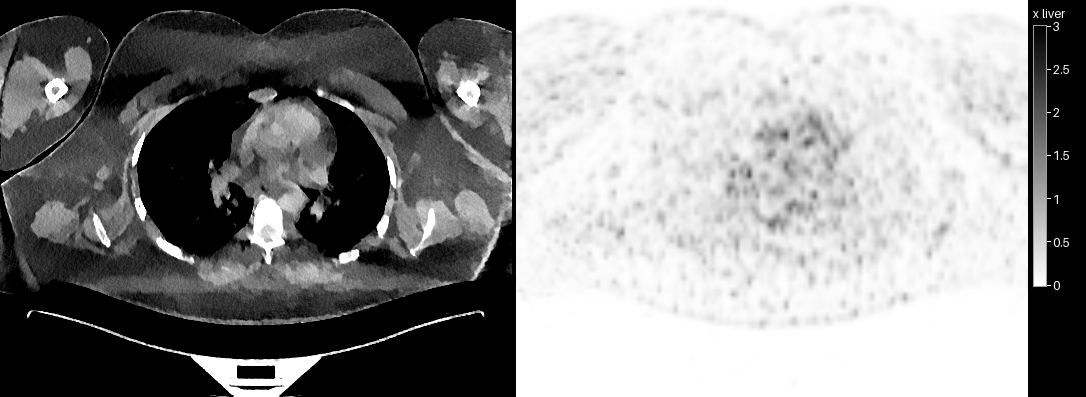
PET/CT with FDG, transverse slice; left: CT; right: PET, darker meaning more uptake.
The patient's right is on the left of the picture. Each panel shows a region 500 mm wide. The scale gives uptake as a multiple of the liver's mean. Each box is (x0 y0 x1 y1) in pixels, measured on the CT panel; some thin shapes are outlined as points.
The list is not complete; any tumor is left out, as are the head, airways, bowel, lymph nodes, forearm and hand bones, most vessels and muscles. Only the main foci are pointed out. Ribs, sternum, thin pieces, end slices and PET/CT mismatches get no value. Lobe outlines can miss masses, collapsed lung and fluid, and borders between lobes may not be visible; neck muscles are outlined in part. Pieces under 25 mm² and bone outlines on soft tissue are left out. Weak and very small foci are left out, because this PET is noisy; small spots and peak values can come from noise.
The slice passes through the chest.
Left lower lobe, (296 207 360 253), mean uptake 0.4 times the liver's. Right lower lobe (140 187 252 255): mean uptake 0.4 times the liver's. Right middle lobe, (138 98 240 190), mean uptake 0.3 times the liver's. Left upper lobe, (313 96 389 240), mean uptake 0.3 times the liver's. The right upper lobe is at (204 96 257 120). Left atrium: (264 162 293 179). Right atrium: (243 120 257 139). The aorta is at (256 125 289 151) and (279 187 304 212), mean uptake 0.9 times the liver's. The junction of the right ventricular outflow tract and the main pulmonary artery is at (278 103 320 141), mean uptake 0.9 times the liver's. Pulmonary artery at (223 177 230 182). The left deep back muscles are at (274 248 308 272), mean uptake 0.4 times the liver's. The right deep back muscles are at (223 246 262 272), mean uptake 0.2 times the liver's. Left humerus (457 79 479 104): mean uptake 0.3 times the liver's. Right humerus (44 76 66 101): mean uptake 0.3 times the liver's. Left scapula: outline 430,210 435,213 435,223 424,241 423,249 413,253 411,250 418,246 424,235. Right scapula at (93 216 109 244). The vertebrae (parts of two levels) are at (253 201 283 232) and (252 239 283 252) and (265 256 269 263), mean uptake 0.8 times the liver's. The right ribs are at (132 134 143 165) and (135 199 145 219) and (158 239 193 262). The left ribs are at (331 99 353 110) and (388 157 394 187) and (377 217 387 236) and (334 250 357 264).